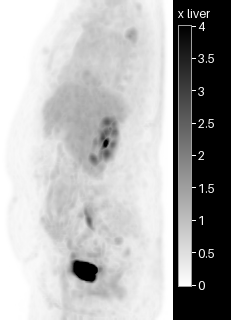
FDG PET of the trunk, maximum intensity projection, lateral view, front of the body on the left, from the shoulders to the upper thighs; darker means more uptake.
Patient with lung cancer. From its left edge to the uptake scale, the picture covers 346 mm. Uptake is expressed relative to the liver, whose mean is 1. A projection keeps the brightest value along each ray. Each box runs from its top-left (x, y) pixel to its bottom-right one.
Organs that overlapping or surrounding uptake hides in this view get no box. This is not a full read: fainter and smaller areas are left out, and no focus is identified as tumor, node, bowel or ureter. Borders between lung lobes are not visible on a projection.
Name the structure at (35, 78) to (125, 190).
Liver, around 1.1 on the scale as projected.
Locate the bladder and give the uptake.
At (62, 257) to (101, 283); peak above the display maximum of 4 x liver.
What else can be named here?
Kidney region: (83, 114) to (119, 175); peak above the display maximum of 4 x liver
A focus of increased uptake lies at the level of the chest, at (127, 31) to (134, 38); up to 1.6 x liver.
Further increased uptake at (84, 212) to (91, 225) (up to 2.5 x liver) lies outside the named organs, though on this projection it may overlap them.